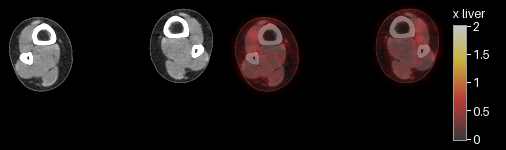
PET/CT with FDG, transverse slice; CT on the left, PET fused with CT on the right.
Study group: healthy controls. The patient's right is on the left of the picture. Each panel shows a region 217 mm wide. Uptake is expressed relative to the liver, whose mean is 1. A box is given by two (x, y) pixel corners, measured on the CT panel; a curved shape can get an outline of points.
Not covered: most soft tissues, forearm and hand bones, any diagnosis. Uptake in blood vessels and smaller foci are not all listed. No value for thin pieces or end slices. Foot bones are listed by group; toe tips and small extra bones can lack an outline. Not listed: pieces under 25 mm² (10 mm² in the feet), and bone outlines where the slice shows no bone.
The slice passes through the lower legs.
| Structure | Location | Uptake |
|---|---|---|
| left fibula | (191, 44)-(203, 57) | - |
| right fibula | (20, 52)-(32, 64) | - |
| left tibia | (163, 16)-(188, 38) | mean uptake 0.1 times the liver's |
| right tibia | (32, 23)-(55, 45) | mean uptake 0.1 times the liver's |